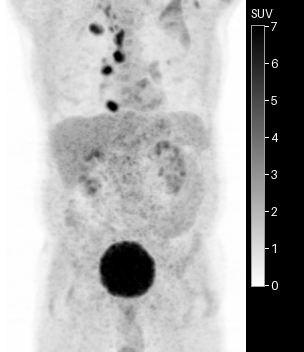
FDG PET maximum intensity projection (MIP), seen from the front, shoulders to thighs, in inverted gray scale.
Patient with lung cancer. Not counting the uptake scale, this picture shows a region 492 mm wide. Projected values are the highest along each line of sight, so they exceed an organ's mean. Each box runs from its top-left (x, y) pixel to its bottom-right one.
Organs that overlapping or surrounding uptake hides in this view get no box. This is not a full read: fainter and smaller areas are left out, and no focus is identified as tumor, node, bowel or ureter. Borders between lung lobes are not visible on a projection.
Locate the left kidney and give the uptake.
At (147, 138) to (191, 199); SUV up to 4.7 here.
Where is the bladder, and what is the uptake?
At (97, 240) to (156, 301); peak above the display maximum of SUV 7.
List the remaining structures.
Right kidney: (71, 141) to (110, 202); SUV up to 5.1 here
Liver: (50, 113) to (157, 193); around SUV 2.4 as projected
Spleen: (159, 110) to (210, 156); around SUV 1.9 as projected
Focal uptake in the right lung field, in or next to the lower lobe of the right lung, at (104, 99) to (120, 112): peak above the display maximum of SUV 7. A focus of increased uptake lies in the chest, right of the midline, at (99, 64) to (112, 76); peak above the display maximum of SUV 7. An area of increased uptake lies in the chest, right of the midline, covering (111, 27) to (126, 64); peak above the display maximum of SUV 7. A focus of increased uptake lies in the right lung field, in or next to the upper lobe of the right lung, at (88, 22) to (104, 34); SUV up to 6.4 here. Focal uptake in the chest, right of the midline, at (107, 26) to (114, 33): SUV up to 4.3 here. A focus of increased uptake lies in the lower neck or upper chest, right of the midline, at (102, 3) to (111, 18); SUV up to 4.2 here.